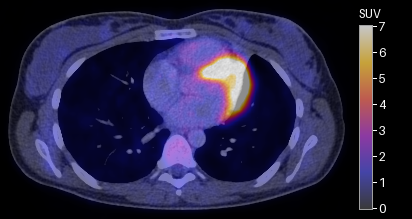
18F-FDG PET/CT, transverse slice; PET fused with CT.
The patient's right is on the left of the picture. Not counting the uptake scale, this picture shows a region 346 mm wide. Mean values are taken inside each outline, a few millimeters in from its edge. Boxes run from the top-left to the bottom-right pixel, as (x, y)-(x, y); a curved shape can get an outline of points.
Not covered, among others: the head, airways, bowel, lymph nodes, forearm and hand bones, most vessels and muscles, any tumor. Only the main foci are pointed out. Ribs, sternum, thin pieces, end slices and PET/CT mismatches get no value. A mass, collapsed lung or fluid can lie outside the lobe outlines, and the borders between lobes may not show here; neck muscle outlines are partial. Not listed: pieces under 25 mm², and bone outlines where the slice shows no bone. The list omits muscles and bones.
Thoracic level.
Anatomy and uptake:
- Left lower lobe: (196, 98)-(295, 180); SUVmean about 0.5
- Right lower lobe: (59, 95)-(168, 181); SUVmean about 0.6
- Right middle lobe: (62, 39)-(178, 104); SUVmean about 0.5
- Left upper lobe: (249, 55)-(295, 109); SUVmean about 0.4
- Myocardium: outline (226, 59) (241, 67) (244, 83) (235, 106) (220, 115) (219, 110) (233, 92) (234, 73) (223, 71) (213, 77) (203, 77) (194, 75) (194, 72) (203, 65); over SUV 7, where the scale ends
- Left atrium: (166, 95)-(218, 126); SUVmean about 1.4
- Right atrium: (140, 62)-(178, 111); SUVmean about 1.2
- Left ventricle: (188, 72)-(233, 109); SUVmean about 2.8
- Right ventricle: (165, 38)-(228, 75); SUVmean about 1.8
- Aorta: (188, 129)-(205, 148) and (180, 78)-(187, 91); SUVmean about 1.3